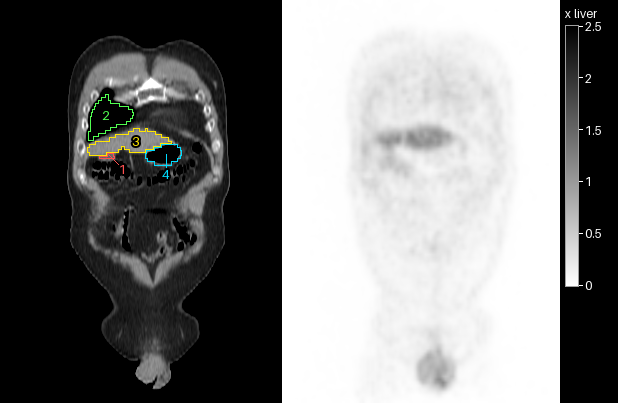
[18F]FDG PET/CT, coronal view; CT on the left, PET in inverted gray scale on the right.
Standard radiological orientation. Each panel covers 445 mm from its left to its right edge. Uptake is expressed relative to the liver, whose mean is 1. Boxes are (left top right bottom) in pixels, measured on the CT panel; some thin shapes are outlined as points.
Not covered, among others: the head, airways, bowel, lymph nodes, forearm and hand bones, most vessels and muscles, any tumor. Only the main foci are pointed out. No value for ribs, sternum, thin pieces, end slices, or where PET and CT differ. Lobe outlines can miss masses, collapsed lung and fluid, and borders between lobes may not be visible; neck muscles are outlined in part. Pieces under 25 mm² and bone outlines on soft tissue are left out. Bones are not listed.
The plane lies in the front part of the trunk.
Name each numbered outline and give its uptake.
1: gallbladder
2: middle lobe of the right lung, about 0.2 x liver
3: liver, mean uptake on this slice 0.9 times the whole liver's mean
4: stomach with its contents, about 0.2 x liver